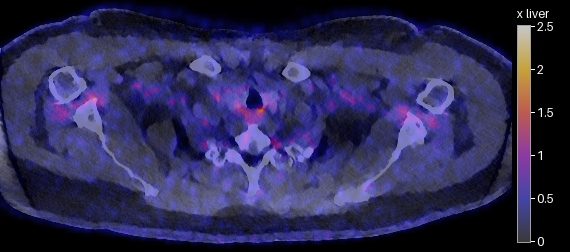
FDG PET/CT, axial slice; fused image.
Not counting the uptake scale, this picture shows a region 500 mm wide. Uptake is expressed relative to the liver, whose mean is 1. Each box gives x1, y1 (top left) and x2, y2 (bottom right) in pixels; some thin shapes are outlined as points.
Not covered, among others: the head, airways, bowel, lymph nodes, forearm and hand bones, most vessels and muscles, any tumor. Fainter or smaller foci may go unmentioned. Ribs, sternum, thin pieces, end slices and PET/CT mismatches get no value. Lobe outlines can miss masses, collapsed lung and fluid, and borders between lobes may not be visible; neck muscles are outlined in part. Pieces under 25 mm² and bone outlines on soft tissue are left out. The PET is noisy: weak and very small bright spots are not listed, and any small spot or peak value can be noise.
Level of the thoracic inlet.
On this slice:
Left thyroid lobe: x1=262 y1=90 x2=278 y2=110; mean uptake 0.7 times the liver's
Right thyroid lobe: x1=224 y1=90 x2=244 y2=109; mean uptake 0.7 times the liver's
Left deep back muscles: x1=260 y1=169 x2=291 y2=204; mean uptake 0.3 times the liver's
Right deep back muscles: x1=214 y1=166 x2=247 y2=199; mean uptake 0.3 times the liver's
Left clavicle: x1=281 y1=62 x2=309 y2=81; mean uptake 0.3 times the liver's
Right clavicle: x1=190 y1=56 x2=223 y2=75; mean uptake 0.4 times the liver's
Left humerus: x1=419 y1=79 x2=455 y2=113; mean uptake 0.4 times the liver's
Right humerus: x1=49 y1=65 x2=85 y2=102; mean uptake 0.4 times the liver's
Left scapula: outline 408,114 413,114 423,123 426,130 423,144 405,147 383,175 367,188 366,199 339,205 335,199 339,192 350,191 377,176 388,164 398,147 399,133; mean uptake 0.4 times the liver's
Right scapula: outline 89,99 95,100 106,148 118,162 151,185 157,191 155,195 146,195 141,183 113,161 99,136 78,127 73,114; mean uptake 0.3 times the liver's
Vertebrae (parts of two levels): x1=235 y1=125 x2=269 y2=150 and x1=212 y1=149 x2=240 y2=167 and x1=264 y1=151 x2=291 y2=170 and outline 233,157 241,159 253,171 266,160 258,173 258,188 254,195 249,191 247,173 240,164 230,161; mean uptake 0.5 times the liver's
Right rib: x1=206 y1=148 x2=218 y2=157
Left rib: x1=287 y1=146 x2=313 y2=160